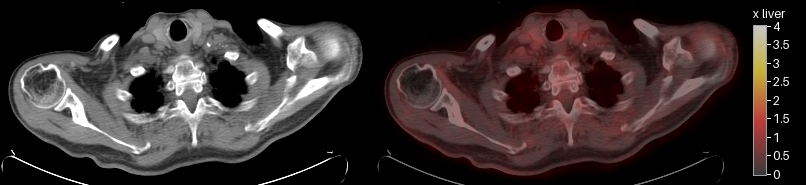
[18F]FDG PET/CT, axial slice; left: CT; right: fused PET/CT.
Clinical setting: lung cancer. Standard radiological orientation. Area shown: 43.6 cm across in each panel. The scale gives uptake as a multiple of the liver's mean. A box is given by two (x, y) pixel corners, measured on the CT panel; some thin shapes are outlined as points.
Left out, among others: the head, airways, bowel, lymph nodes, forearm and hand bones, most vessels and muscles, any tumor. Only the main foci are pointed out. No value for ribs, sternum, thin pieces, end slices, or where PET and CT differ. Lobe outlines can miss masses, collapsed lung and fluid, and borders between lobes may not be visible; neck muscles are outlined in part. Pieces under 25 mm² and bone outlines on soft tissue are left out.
The slice passes through the thoracic inlet.
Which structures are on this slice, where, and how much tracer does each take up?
Left lower lobe: (216, 94)-(238, 104). Left upper lobe, (211, 62)-(244, 95), mean uptake 0.3 times the liver's. Right upper lobe at (132, 73)-(162, 111). The left thyroid lobe is at (189, 21)-(201, 41). Right thyroid lobe: (153, 28)-(168, 45). Left deep back muscles (198, 115)-(222, 140): mean uptake 0.4 times the liver's. Right deep back muscles, (163, 117)-(189, 142), mean uptake 0.4 times the liver's. Left clavicle at (260, 21)-(282, 37). The right clavicle is at (101, 36)-(116, 50). The left humerus is at (324, 38)-(338, 57). Right humerus (21, 65)-(65, 107): mean uptake 0.1 times the liver's. The left scapula is at outline (339, 74) (341, 75) (337, 79) (299, 99) (262, 127) (255, 130) (246, 128) (248, 124) (255, 124) (264, 118) (283, 101) (285, 82) (290, 77) (295, 76) (294, 98) (308, 81) and (288, 38)-(316, 69), mean uptake 0.3 times the liver's. The right scapula is at outline (67, 88) (83, 103) (90, 123) (106, 134) (140, 148) (133, 150) (96, 130) (77, 124) (72, 120) (68, 107) (56, 109) (55, 106), mean uptake 0.4 times the liver's. Vertebrae (parts of three levels), (173, 61)-(200, 81) and (176, 80)-(202, 95) and outline (200, 99) (219, 109) (220, 113) (204, 113) (200, 116) (196, 124) (197, 144) (193, 145) (188, 121) (181, 115) (169, 118) (164, 116) (168, 110) (178, 105) (179, 100) (193, 114), mean uptake 0.6 times the liver's. Right ribs: (131, 67)-(144, 76) and (168, 80)-(173, 88) and (118, 90)-(131, 100) and outline (168, 104) (169, 106) (159, 118) (157, 117) (150, 121) (136, 122) (127, 116) (147, 113) (151, 115). Left ribs: (224, 52)-(237, 60) and (245, 74)-(255, 83) and (209, 98)-(254, 110).